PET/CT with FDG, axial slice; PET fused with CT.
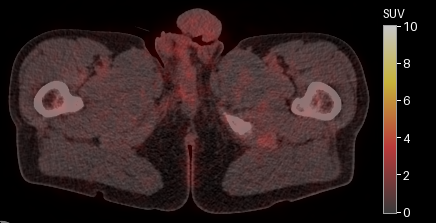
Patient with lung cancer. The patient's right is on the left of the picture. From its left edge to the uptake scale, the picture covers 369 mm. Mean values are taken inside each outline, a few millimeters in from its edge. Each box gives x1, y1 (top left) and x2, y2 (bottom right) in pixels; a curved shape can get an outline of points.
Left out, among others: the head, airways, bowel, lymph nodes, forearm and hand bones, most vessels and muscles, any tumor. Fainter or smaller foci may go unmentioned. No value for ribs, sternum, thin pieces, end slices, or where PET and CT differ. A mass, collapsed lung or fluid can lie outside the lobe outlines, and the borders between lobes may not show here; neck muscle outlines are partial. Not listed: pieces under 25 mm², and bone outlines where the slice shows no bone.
Pelvic level.
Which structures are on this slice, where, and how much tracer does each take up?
Left gluteus maximus x1=226 y1=139 x2=333 y2=193: mean SUV 0.6. Right gluteus maximus, x1=40 y1=134 x2=159 y2=190, mean SUV 0.5. The left ischiopubic ramus and ischium are at x1=222 y1=111 x2=250 y2=135. The left femur is at x1=292 y1=81 x2=341 y2=120, mean SUV 1.0. Right femur, x1=34 y1=81 x2=82 y2=117, mean SUV 1.0.